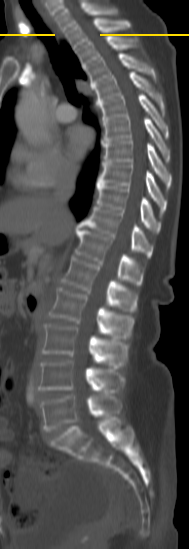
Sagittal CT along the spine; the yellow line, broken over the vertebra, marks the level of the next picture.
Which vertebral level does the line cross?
Level: T2.
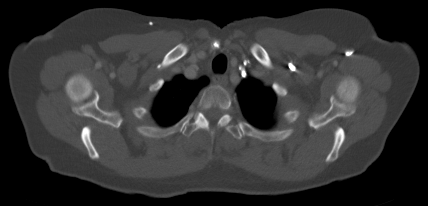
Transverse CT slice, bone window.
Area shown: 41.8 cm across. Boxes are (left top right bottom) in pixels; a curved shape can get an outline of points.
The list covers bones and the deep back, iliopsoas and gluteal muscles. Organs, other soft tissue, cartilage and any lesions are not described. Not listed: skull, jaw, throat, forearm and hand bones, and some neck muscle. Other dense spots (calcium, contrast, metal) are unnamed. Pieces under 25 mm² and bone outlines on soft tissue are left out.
On this slice:
- T2 vertebra: (199 86 230 108)
- Part of T3: (182 112 207 135) and (227 125 241 138) and (217 114 229 124)
- Left 1st rib: (273 83 286 94)
- Left 2nd rib: (284 111 298 122)
- Left 3rd rib: (238 121 292 141)
- Right 1st rib: (150 79 163 91)
- Right 2nd rib: (133 108 146 118)
- Right 3rd rib: outline 193,110 193,116 182,129 169,135 159,138 148,136 137,128 142,126 172,128
- Left clavicle: (250 43 274 69)
- Right clavicle: (157 43 188 69)
- Left humerus: (332 75 360 104)
- Right humerus: (65 73 97 105)
- Left scapula: outline 332,95 344,104 356,105 356,108 352,114 339,120 345,138 336,158 326,161 333,144 333,132 328,127 316,130 309,125 308,117 311,113 326,111
- Right scapula: outline 97,93 98,106 106,111 117,110 122,120 117,127 98,123 92,128 91,139 98,154 97,158 92,158 80,136 87,120 71,106 81,105
- Left deep back muscles: (217 132 243 155)
- Right deep back muscles: (177 129 209 156)